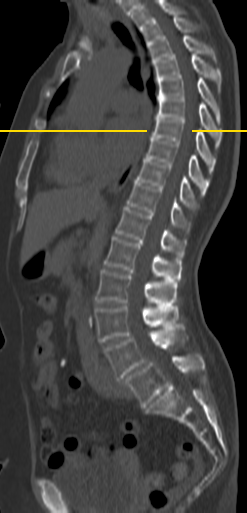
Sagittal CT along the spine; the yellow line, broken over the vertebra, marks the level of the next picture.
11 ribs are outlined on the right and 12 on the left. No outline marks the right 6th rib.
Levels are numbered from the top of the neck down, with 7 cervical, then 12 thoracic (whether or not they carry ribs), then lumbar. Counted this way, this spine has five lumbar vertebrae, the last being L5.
The slice is at T8.
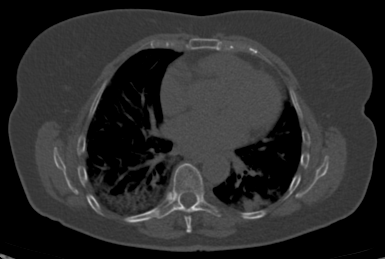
Axial CT, bone window.
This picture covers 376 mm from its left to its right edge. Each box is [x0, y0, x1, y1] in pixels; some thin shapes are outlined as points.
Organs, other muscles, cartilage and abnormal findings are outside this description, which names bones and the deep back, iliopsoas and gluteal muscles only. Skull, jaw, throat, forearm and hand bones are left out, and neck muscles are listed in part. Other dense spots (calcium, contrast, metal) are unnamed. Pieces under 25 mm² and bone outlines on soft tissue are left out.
| Structure | Location |
|---|---|
| part of T7 | [185, 216, 191, 232] |
| T8 vertebra | outline 183,163 198,170 202,198 215,207 219,216 205,210 182,209 157,216 173,199 174,173 |
| left 3rd rib | [257, 53, 269, 61] |
| left 4th rib | [290, 91, 302, 116] |
| left 5th rib | [302, 130, 310, 146] |
| left 6th rib | [300, 154, 309, 169] |
| left 7th rib | [285, 176, 299, 198] |
| left 8th rib | [240, 211, 264, 218] |
| right 4th rib | [89, 83, 104, 116] |
| right 5th rib | [77, 136, 84, 155] and [79, 167, 87, 186] |
| right 7th rib | [88, 196, 102, 215] |
| right 8th rib | [125, 192, 171, 221] |
| sternum | [188, 38, 222, 49] |
| left scapula | [297, 157, 328, 196] |
| right scapula | [53, 149, 77, 192] |
| left deep back muscles | [194, 214, 232, 229] |
| right deep back muscles | [150, 214, 182, 230] |